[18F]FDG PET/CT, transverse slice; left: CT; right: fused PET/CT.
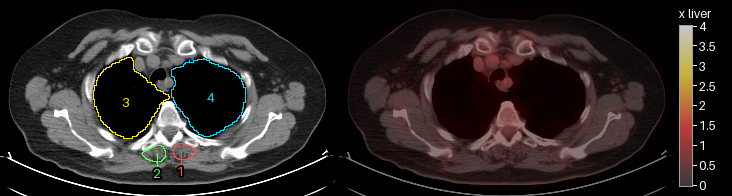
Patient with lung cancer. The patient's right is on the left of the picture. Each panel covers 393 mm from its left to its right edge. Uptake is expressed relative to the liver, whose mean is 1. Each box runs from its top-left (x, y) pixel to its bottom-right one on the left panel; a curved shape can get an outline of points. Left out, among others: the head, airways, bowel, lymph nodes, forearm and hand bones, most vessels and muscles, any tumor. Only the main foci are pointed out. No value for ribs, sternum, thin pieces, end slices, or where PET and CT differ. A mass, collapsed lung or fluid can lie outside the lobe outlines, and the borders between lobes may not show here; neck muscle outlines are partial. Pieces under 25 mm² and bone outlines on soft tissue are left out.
The slice passes through the chest.
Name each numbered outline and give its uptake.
1: left deep back muscles, mean uptake 0.3 times the liver's
2: right deep back muscles, mean uptake 0.3 times the liver's
3: right upper lobe, mean uptake 0.2 times the liver's
4: left upper lobe, mean uptake 0.1 times the liver's
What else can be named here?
Left clavicle: (177, 40) to (196, 54); mean uptake 0.3 times the liver's
Right clavicle: (136, 37) to (152, 52); mean uptake 0.5 times the liver's
Left scapula: outline (270, 112) (281, 116) (273, 119) (264, 133) (248, 145) (246, 155) (243, 157) (230, 153) (223, 155) (225, 147) (239, 147) (257, 136) (265, 127)
Right scapula: outline (62, 109) (67, 111) (71, 126) (78, 135) (97, 147) (109, 147) (112, 154) (106, 152) (96, 156) (91, 154) (89, 146) (73, 133) (68, 121) (63, 116) (55, 115) (56, 110)
Sternum: (147, 32) to (158, 43) and (173, 35) to (181, 44)
Vertebrae (parts of two levels): (156, 104) to (181, 126) and (142, 132) to (165, 149) and (171, 132) to (197, 146) and (163, 141) to (171, 146); mean uptake 0.6 times the liver's
Right ribs: (106, 46) to (130, 64) and (86, 77) to (92, 101) and (133, 127) to (154, 148) and (99, 129) to (114, 140)
Left ribs: (203, 49) to (226, 64) and (242, 73) to (250, 87) and (241, 107) to (249, 122) and (181, 123) to (219, 145)